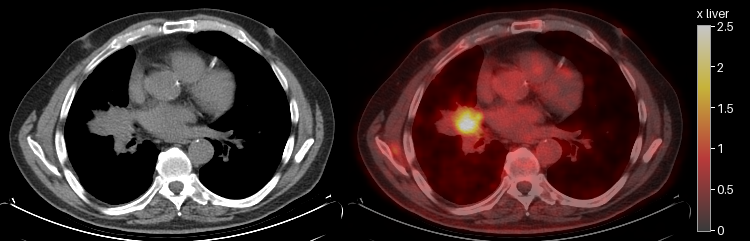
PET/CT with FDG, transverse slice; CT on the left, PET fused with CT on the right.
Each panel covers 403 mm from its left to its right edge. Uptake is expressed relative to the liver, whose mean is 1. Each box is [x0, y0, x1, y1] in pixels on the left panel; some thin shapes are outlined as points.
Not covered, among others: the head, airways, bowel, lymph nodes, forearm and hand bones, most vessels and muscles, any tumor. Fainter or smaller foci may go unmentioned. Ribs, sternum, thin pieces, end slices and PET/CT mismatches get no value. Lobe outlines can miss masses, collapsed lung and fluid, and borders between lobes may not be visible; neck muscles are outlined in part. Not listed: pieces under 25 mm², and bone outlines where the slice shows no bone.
Thoracic level.
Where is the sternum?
At [163, 20, 195, 33].
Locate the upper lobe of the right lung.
Outline 127,47 130,48 119,58 114,75 99,73 91,75 106,58 and [64, 122, 86, 151].
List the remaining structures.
Aorta: [145, 71, 175, 96] and [188, 138, 213, 164]; about 0.8 x liver
Middle lobe of the right lung: [67, 48, 134, 133]; about 0.4 x liver
Right paraspinal muscles: [143, 200, 174, 217]; about 0.4 x liver
Left atrium: [144, 102, 189, 135]; about 0.7 x liver
Lower lobe of the left lung: [200, 101, 290, 198]; about 0.3 x liver
Right atrium: [128, 66, 143, 98]; about 0.7 x liver
Left paraspinal muscles: [183, 200, 217, 217]; about 0.4 x liver
Lower lobe of the right lung: [68, 134, 158, 203]; about 0.4 x liver
Right ribs: [86, 47, 112, 69] and [60, 88, 73, 117] and [56, 135, 65, 162] and [66, 172, 84, 199] and outline 156,179 160,185 142,208 118,214 108,213 109,209 124,207 140,199 149,191
Heart muscle: [190, 69, 235, 110]
Vertebrae (parts of two levels): [158, 148, 206, 203] and [168, 196, 185, 208]
Right scapula: outline 29,138 40,147 46,161 56,169 58,174 53,172 33,151 28,142
Upper lobe of the left lung: [190, 31, 286, 125]; about 0.2 x liver
Right ventricle: [168, 51, 205, 83]; about 0.7 x liver
Left ribs: [243, 40, 258, 51] and [273, 66, 287, 89] and [290, 102, 297, 122] and [282, 138, 293, 162] and outline 194,176 210,192 233,201 249,198 275,177 277,180 257,202 235,207 215,204 213,199 206,198 195,187
Left scapula: [295, 139, 312, 161]
Focal uptake in the chest, right of the midline, at [107, 109, 133, 133]: peak above the display maximum of 2.5 x liver.